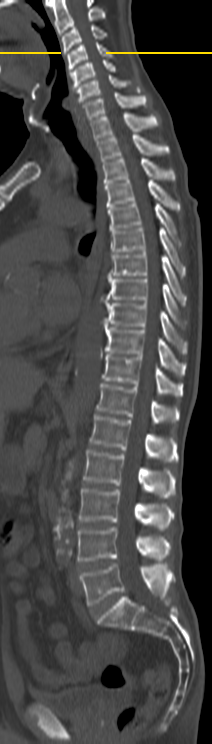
Sagittal CT along the spine; the yellow line, broken over the vertebra, marks the level of the next picture.
Level: C4.
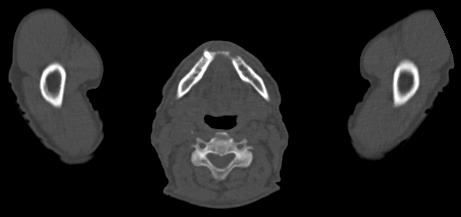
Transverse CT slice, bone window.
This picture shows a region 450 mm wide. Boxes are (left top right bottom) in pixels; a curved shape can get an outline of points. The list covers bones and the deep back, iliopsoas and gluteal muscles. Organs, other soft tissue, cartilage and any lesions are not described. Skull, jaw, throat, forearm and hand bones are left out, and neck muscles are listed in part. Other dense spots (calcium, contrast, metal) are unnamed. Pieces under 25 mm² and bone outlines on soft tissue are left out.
Structures:
- C4 vertebra: (192 138 252 178)
- Left humerus: (392 59 419 107)
- Right humerus: (39 61 65 108)